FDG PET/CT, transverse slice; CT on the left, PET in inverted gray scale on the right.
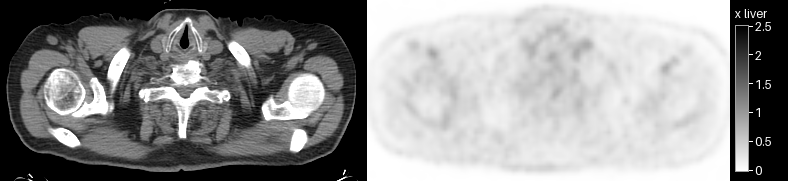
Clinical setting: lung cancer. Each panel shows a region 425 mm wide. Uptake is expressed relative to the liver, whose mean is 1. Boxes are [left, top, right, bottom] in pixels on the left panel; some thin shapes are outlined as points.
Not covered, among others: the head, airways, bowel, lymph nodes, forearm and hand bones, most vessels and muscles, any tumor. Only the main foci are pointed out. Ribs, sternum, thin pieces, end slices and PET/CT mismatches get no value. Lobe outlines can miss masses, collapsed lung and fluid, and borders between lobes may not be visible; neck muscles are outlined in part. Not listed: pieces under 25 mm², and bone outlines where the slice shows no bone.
Level of the thoracic inlet.
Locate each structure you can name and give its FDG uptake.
Left lobe of the thyroid at [202, 43, 206, 52]. Left paraspinal muscles: [191, 102, 216, 136]. Right paraspinal muscles at [152, 101, 176, 133]. Left clavicle: [230, 42, 250, 66]. Right clavicle at [109, 49, 128, 88] and [108, 102, 112, 112]. Left humerus at [287, 74, 324, 114]. The right humerus is at [44, 68, 85, 115]. Left scapula at [262, 97, 307, 120] and [291, 129, 307, 150]. Right scapula at [70, 79, 107, 116] and [50, 128, 78, 146]. Vertebrae (parts of two levels): [151, 65, 207, 84] and outline 160,87 174,89 183,99 189,98 196,89 204,87 210,91 218,91 221,101 199,99 189,111 185,136 181,137 179,113 175,103 165,97 145,100 146,90. Right rib at [139, 90, 147, 96]. Left rib at [217, 91, 229, 99].